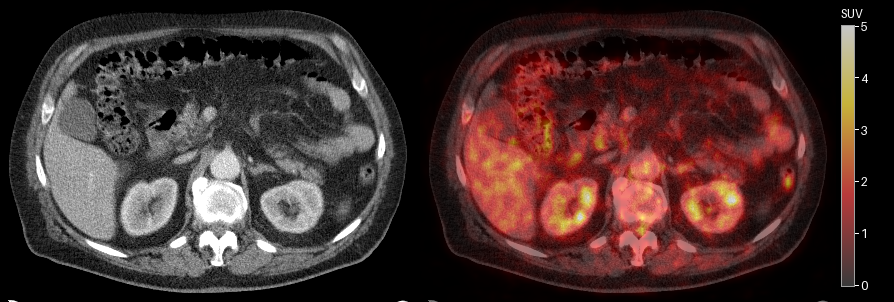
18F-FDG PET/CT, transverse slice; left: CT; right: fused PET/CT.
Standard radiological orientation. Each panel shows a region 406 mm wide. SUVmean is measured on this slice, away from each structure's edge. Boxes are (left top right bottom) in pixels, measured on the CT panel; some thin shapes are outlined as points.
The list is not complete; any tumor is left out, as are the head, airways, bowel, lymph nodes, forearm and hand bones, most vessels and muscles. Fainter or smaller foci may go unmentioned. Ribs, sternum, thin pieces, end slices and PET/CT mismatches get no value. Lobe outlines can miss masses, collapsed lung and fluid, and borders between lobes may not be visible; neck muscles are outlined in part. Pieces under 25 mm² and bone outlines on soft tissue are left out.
Abdomen.
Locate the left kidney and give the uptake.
At (260 182 322 233); SUVmean about 2.6, above the liver.
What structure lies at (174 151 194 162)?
Inferior vena cava.
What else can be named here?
Right kidney: (121 179 177 235); SUVmean about 2.7, above the liver
Liver: (43 80 130 239); SUVmean about 2.0
Pancreas: (265 143 322 182) and (174 102 202 141); SUVmean about 1.2, below the liver
Right deep back muscles: (143 246 208 275); SUVmean about 0.8
Left adrenal gland: (249 163 274 175)
Right ribs: (41 103 53 122) and (37 157 45 185) and (171 237 186 246) and (88 242 127 256)
Vertebrae (parts of two levels): outline 200,179 204,179 207,185 199,191 200,194 209,186 217,185 216,190 207,197 205,211 209,216 222,214 233,217 235,209 241,211 241,216 235,216 231,221 198,216 194,183 and (229 183 247 208) and (203 233 233 265) and (200 233 208 245) and (229 233 236 248)
Spleen: (337 200 350 219)
Left ribs: (354 79 367 95) and (379 136 384 158) and (332 220 359 242) and (257 240 274 250)
Aorta: (211 151 239 179); SUVmean about 2.0, similar to the liver
Portal and splenic vein: (202 112 213 121)
Left deep back muscles: (226 245 301 273); SUVmean about 1.1
Gallbladder: (57 99 96 141); SUVmean about 1.4, below the liver
On PET there is increased uptake at (307 195 315 203), in or next to the left kidney (peak over SUV 5, where the scale ends). On PET there is increased uptake at (157 212 163 220) and (164 192 169 202), in or next to the right kidney (highest among them: peak over SUV 5, where the scale ends).